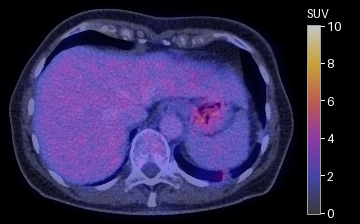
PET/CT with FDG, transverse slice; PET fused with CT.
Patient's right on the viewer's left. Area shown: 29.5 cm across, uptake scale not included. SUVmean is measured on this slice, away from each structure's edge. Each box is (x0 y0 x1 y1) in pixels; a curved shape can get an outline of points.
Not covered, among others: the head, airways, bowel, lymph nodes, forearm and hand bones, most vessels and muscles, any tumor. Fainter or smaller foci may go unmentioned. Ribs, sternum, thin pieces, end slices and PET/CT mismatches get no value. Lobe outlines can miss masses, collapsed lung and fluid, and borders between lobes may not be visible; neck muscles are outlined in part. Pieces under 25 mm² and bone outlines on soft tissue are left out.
Lower chest and upper abdomen.
[{"structure": "liver", "location": "(33 45 245 183)", "uptake": "SUVmean about 2.9"}, {"structure": "left lower lobe", "location": "(247 76 265 121) and outline 175,148 187,164 207,172 222,173 222,178 210,181 189,174 176,160 and (232 147 259 177)"}, {"structure": "right middle lobe", "location": "outline 83,31 95,31 109,38 128,42 129,46 119,46 106,41 83,41 56,50 64,39"}, {"structure": "left upper lobe", "location": "(243 50 260 75)"}, {"structure": "spleen", "location": "(186 113 249 169)", "uptake": "SUVmean about 2.3"}, {"structure": "stomach", "location": "(181 96 232 134)", "uptake": "SUVmean about 3.6"}, {"structure": "aorta", "location": "(159 115 182 138)", "uptake": "SUVmean about 2.5"}, {"structure": "inferior vena cava", "location": "(119 105 146 126)", "uptake": "SUVmean about 2.6"}, {"structure": "left deep back muscles", "location": "(158 185 215 203)", "uptake": "SUVmean about 1.0"}, {"structure": "right deep back muscles", "location": "(98 187 146 203)", "uptake": "SUVmean about 1.1"}, {"structure": "vertebrae (parts of two levels)", "location": "(126 128 178 191) and (149 193 155 206)", "uptake": "SUVmean about 2.5"}, {"structure": "right ribs", "location": "(64 24 85 35) and (35 58 45 75) and (29 99 32 114) and (32 135 37 150) and (49 170 65 184) and (95 179 116 189)"}, {"structure": "left ribs", "location": "(227 35 249 49) and (260 65 268 81) and (266 104 269 117) and (261 136 268 152) and (170 162 208 186) and (238 168 252 181)"}]